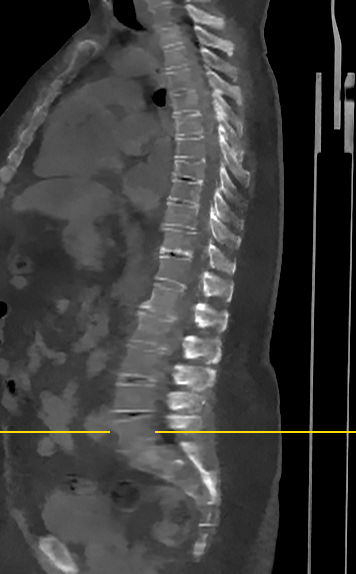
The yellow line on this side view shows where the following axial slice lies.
The line runs through the body of L5.
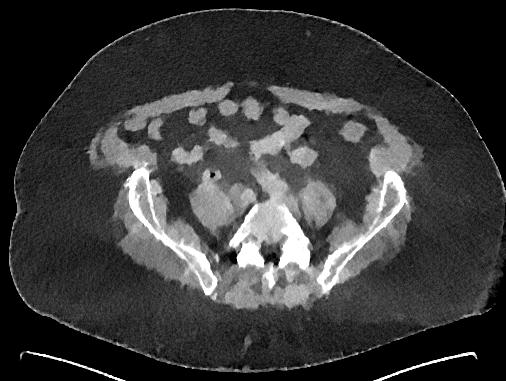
CT, axial slice, soft-tissue window.
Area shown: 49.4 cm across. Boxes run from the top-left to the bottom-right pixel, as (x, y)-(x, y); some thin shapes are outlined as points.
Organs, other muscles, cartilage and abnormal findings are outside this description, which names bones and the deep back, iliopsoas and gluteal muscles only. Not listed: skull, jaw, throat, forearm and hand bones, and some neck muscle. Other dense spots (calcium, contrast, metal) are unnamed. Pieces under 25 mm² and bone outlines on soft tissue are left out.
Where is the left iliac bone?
Outline (388, 169) (400, 176) (406, 200) (386, 226) (341, 267) (331, 289) (324, 294) (318, 276) (326, 266) (327, 258) (339, 247) (348, 246) (369, 231) (378, 217) (382, 179).
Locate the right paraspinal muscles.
At (220, 267)-(264, 306).
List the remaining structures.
L5: (230, 204)-(308, 246) and (279, 249)-(305, 268) and (243, 247)-(262, 266) and (267, 272)-(274, 286)
Right psoas muscle: (192, 184)-(233, 226)
Right iliac bone: outline (140, 166) (149, 170) (152, 208) (160, 228) (178, 244) (205, 255) (209, 271) (217, 279) (211, 294) (204, 294) (200, 279) (189, 264) (155, 237) (130, 208) (129, 178)
Right iliacus muscle: outline (154, 187) (159, 187) (168, 219) (190, 225) (199, 237) (196, 244) (175, 238) (161, 223) (152, 203)
Sacrum: (212, 253)-(219, 261)
Left iliacus muscle: outline (375, 180) (381, 185) (381, 195) (370, 226) (345, 243) (335, 243) (335, 231) (362, 216) (366, 194)
Right gluteus medius: outline (123, 210) (130, 211) (157, 242) (187, 265) (196, 277) (193, 287) (140, 263) (120, 246) (117, 237) (125, 229) (120, 215)
Left gluteus medius: outline (403, 208) (407, 208) (408, 219) (399, 249) (393, 255) (375, 261) (353, 278) (340, 281) (340, 273) (349, 260) (378, 236)
Left psoas muscle: (298, 184)-(333, 223)
Left paraspinal muscles: (275, 271)-(316, 304)